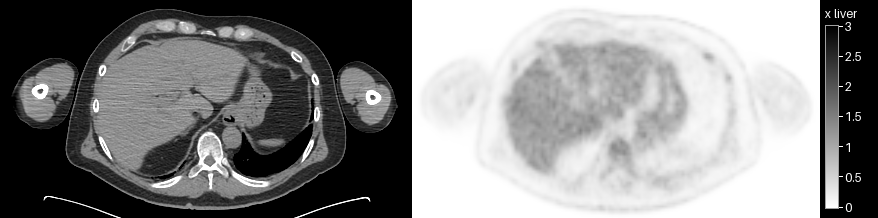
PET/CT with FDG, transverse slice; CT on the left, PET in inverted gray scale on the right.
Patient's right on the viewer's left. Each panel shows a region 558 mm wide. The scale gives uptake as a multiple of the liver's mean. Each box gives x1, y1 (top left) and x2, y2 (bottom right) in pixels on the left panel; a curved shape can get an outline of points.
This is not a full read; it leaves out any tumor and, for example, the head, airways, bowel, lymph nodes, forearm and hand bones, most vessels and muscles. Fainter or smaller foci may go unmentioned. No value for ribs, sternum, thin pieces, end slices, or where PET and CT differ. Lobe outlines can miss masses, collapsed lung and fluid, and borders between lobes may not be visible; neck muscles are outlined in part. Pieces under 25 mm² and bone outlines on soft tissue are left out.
Lower chest and upper abdomen.
| Structure | Location | Uptake |
|---|---|---|
| liver | x1=99 y1=41 x2=245 y2=169 | here 1.0 times the whole liver's mean |
| left lower lobe | x1=234 y1=125 x2=310 y2=177 and x1=310 y1=111 x2=312 y2=119 | mean uptake 0.3 times the liver's |
| right lower lobe | x1=157 y1=172 x2=175 y2=178 | - |
| spleen | x1=262 y1=140 x2=277 y2=144 | - |
| stomach | x1=235 y1=78 x2=269 y2=124 | mean uptake 0.8 times the liver's |
| aorta | x1=222 y1=128 x2=241 y2=149 | mean uptake 0.9 times the liver's |
| inferior vena cava | x1=191 y1=107 x2=199 y2=111 | - |
| portal and splenic vein | x1=154 y1=97 x2=166 y2=102 | - |
| left deep back muscles | x1=213 y1=174 x2=247 y2=195 | mean uptake 0.3 times the liver's |
| right deep back muscles | x1=171 y1=174 x2=206 y2=194 | mean uptake 0.3 times the liver's |
| left humerus | x1=365 y1=90 x2=380 y2=104 | mean uptake 0.2 times the liver's |
| right humerus | x1=32 y1=84 x2=47 y2=98 | mean uptake 0.2 times the liver's |
| vertebrae (parts of two levels) | x1=189 y1=132 x2=227 y2=177 and x1=209 y1=174 x2=212 y2=188 | mean uptake 1.0 times the liver's |
| right ribs | x1=122 y1=39 x2=132 y2=50 and x1=99 y1=65 x2=106 y2=75 and x1=93 y1=99 x2=98 y2=111 and x1=99 y1=137 x2=110 y2=157 and x1=150 y1=176 x2=181 y2=187 | - |
| left ribs | x1=291 y1=52 x2=301 y2=61 and x1=312 y1=74 x2=317 y2=84 and x1=315 y1=107 x2=318 y2=120 and x1=302 y1=140 x2=313 y2=161 and x1=223 y1=159 x2=228 y2=166 and outline 232,171 251,180 269,181 269,184 265,186 246,184 236,178 232,174 | - |